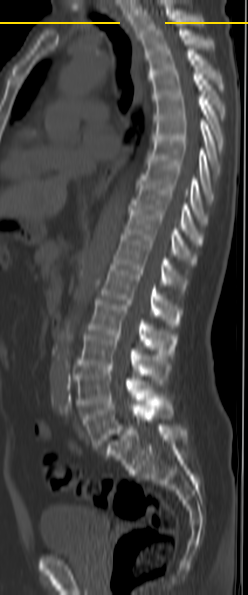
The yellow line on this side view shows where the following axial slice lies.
The line runs through the body of T2.
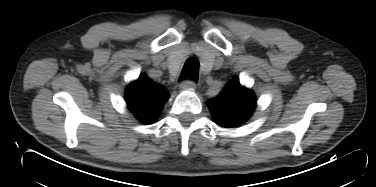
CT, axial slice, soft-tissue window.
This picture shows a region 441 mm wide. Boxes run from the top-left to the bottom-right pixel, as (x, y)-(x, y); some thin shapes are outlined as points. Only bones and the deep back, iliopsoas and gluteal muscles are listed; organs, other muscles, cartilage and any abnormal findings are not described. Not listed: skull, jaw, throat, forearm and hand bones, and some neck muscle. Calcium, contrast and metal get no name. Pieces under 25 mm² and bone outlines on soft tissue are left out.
[{"structure": "T2", "location": "(171, 92)-(201, 113) and outline (192, 125) (197, 127) (187, 137) (187, 153) (184, 154) (182, 152) (182, 135) (176, 127) (179, 126) (186, 130)"}, {"structure": "part of T3", "location": "(156, 119)-(178, 136) and (193, 120)-(213, 139)"}, {"structure": "left rib 1", "location": "(240, 73)-(252, 87)"}, {"structure": "left rib 2", "location": "(257, 95)-(270, 109)"}, {"structure": "left rib 3", "location": "(207, 120)-(260, 136)"}, {"structure": "right rib 1", "location": "(125, 68)-(138, 82)"}, {"structure": "right rib 2", "location": "(111, 94)-(125, 113)"}, {"structure": "right rib 3", "location": "(136, 119)-(164, 132)"}, {"structure": "left clavicle", "location": "(205, 29)-(232, 54)"}, {"structure": "right clavicle", "location": "(150, 29)-(181, 51)"}, {"structure": "left scapula", "location": "outline (314, 102) (323, 103) (325, 108) (312, 115) (300, 142) (301, 153) (292, 152) (295, 136) (289, 130) (254, 140) (266, 132) (298, 121) (307, 107)"}, {"structure": "right scapula", "location": "outline (61, 91) (69, 93) (86, 115) (102, 125) (88, 122) (80, 124) (75, 133) (77, 143) (72, 147) (67, 145) (66, 112) (53, 101) (54, 94)"}, {"structure": "left paraspinal muscles", "location": "(189, 132)-(214, 153)"}, {"structure": "right paraspinal muscles", "location": "(154, 132)-(179, 150)"}]